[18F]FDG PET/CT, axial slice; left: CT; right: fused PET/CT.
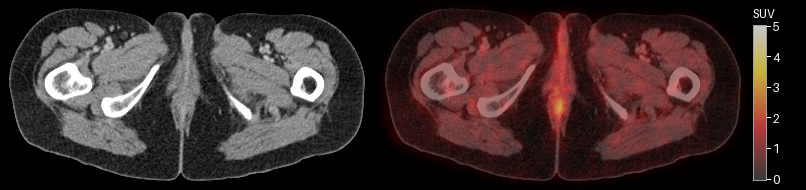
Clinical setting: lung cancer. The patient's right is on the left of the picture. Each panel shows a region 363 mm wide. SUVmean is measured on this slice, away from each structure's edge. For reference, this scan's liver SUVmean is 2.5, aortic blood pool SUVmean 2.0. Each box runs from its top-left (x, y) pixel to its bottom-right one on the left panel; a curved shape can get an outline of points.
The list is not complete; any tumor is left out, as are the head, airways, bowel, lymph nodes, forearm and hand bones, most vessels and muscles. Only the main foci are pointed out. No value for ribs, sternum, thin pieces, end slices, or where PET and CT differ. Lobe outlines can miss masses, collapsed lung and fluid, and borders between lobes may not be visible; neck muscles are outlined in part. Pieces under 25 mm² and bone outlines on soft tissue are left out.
Pelvis.
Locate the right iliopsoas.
At (79, 60) to (85, 67).
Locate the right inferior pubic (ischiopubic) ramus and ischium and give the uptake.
Outline (153, 66) (159, 67) (129, 110) (120, 116) (104, 113) (101, 107) (104, 98) (128, 94) (146, 79); SUVmean about 0.7.
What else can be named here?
Right femur: (45, 63) to (91, 99); SUVmean about 0.7
Left femur: (290, 67) to (323, 100); SUVmean about 0.8
Left inferior pubic (ischiopubic) ramus and ischium: (229, 95) to (251, 119)
Right gluteus maximus: (58, 111) to (142, 153); SUVmean about 0.7
Left gluteus maximus: (224, 111) to (317, 157); SUVmean about 0.8